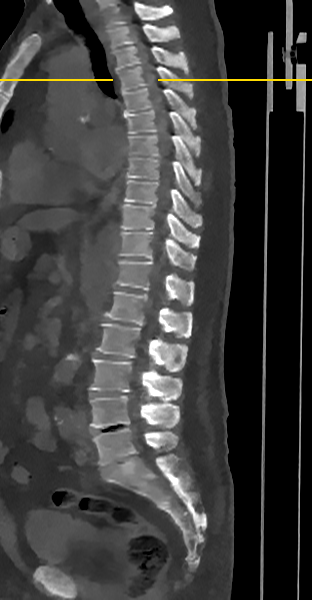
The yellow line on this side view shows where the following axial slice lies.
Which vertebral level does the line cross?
The slice is at T4.
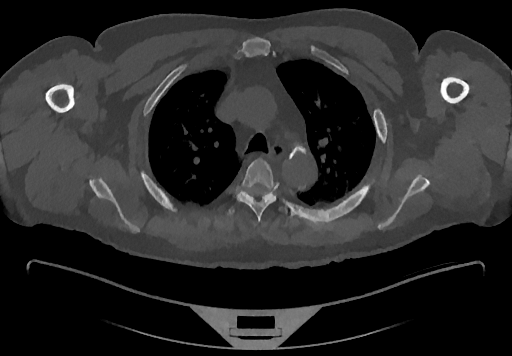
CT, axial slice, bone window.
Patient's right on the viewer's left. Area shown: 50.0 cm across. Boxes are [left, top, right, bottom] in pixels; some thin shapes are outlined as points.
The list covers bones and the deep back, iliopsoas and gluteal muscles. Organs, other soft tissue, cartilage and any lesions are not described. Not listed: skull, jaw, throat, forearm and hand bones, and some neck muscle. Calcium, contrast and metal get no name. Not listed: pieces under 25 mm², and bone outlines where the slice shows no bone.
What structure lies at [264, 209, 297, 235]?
Left deep back muscles.
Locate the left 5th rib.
Outline 365,185 368,189 359,203 329,221 313,221 293,214 289,205 328,210.
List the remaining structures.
T4 vertebra: [241, 158, 273, 188] and outline 238,195 253,198 257,202 272,196 276,200 265,207 258,221 254,210 247,203 237,200
Right 3rd rib: outline 183,64 187,66 170,82 150,111 144,115 147,99 169,73
Right scapula: outline 93,178 102,178 105,181 123,217 139,227 137,231 132,231 124,223 114,203 96,197 89,185
Left 4th rib: [374, 108, 387, 143]
Left humerus: [441, 75, 470, 103]
Sternum: [241, 37, 270, 56]
Right 4th rib: outline 141,172 153,181 168,199 168,203 171,204 174,211 163,206 149,192 141,177
Left scapula: outline 418,175 427,178 429,185 423,192 411,196 389,225 379,228 379,224 386,221 399,208 402,198
Right humerus: [44, 83, 74, 113]
Left 3rd rib: [320, 50, 347, 74]
Part of T5: [278, 207, 287, 212] and [240, 192, 250, 197] and [263, 192, 273, 198] and [228, 207, 234, 214]
Right deep back muscles: [215, 207, 254, 235]